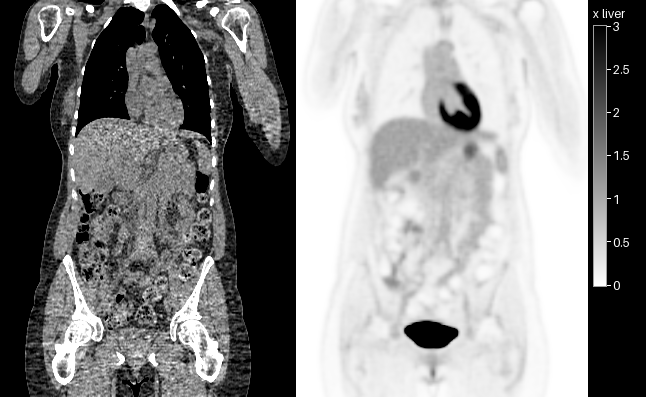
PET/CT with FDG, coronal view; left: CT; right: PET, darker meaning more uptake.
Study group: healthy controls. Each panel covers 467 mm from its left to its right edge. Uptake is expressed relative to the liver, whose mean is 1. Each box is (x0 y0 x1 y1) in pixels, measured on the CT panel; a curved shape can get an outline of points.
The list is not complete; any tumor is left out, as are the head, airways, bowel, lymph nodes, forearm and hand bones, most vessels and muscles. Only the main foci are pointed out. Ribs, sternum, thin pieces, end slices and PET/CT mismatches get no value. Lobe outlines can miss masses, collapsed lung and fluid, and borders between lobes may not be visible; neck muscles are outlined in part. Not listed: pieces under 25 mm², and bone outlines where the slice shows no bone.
The plane lies in the middle of the trunk.
The urinary bladder is at (113 328 156 343), peak above 3 times the liver's mean, the top of the scale. The gallbladder is at (94 171 112 192), mean uptake 0.6 times the liver's. Liver, (73 120 178 195) and (180 133 186 137), here 1.0 times the whole liver's mean. Left lower lobe: (181 122 210 141). Right lower lobe at outline 99,111 126,114 128,119 102,116 88,122 75,135 78,120. Right middle lobe (78 82 126 119): mean uptake 0.2 times the liver's. Left upper lobe (152 6 209 125): mean uptake 0.2 times the liver's. The right upper lobe is at (83 9 143 83), mean uptake 0.2 times the liver's. Pancreas (119 164 140 189) and (158 157 170 172): mean uptake 0.8 times the liver's. Spleen, (195 142 210 173), mean uptake 0.9 times the liver's. Stomach (162 139 187 173): mean uptake 1.3 times the liver's. Myocardium, outline 165,92 173,92 181,100 183,108 181,124 173,128 162,128 151,124 146,116 148,105 150,115 157,122 163,125 170,125 177,121 180,115 179,105 173,97 165,94, peak above 3 times the liver's mean, the top of the scale. Left atrium: (148 88 161 104). Right atrium (124 85 144 116): mean uptake 0.8 times the liver's. The left ventricle is at (149 94 179 124), mean uptake 2.4 times the liver's. Aorta (146 192 157 223) and (139 45 157 58): mean uptake 0.8 times the liver's. Left iliac artery: (151 242 159 266) and (165 289 168 298). Right iliac artery at (123 252 136 269) and (105 289 110 298). The left iliac vein is at (142 249 152 260). Left external iliac vein: (163 299 170 311). The right external iliac vein is at (102 297 108 311). Pulmonary artery (140 57 160 74): mean uptake 0.8 times the liver's. The left gluteus medius is at (206 267 225 332), mean uptake 0.2 times the liver's. The right gluteus medius is at (43 265 65 339), mean uptake 0.3 times the liver's. The left gluteus minimus is at (198 284 214 333), mean uptake 0.3 times the liver's. The right gluteus minimus is at (60 277 73 324) and (55 327 59 334), mean uptake 0.3 times the liver's. Left iliopsoas, (168 261 200 310), mean uptake 0.3 times the liver's. The right iliopsoas is at (76 271 108 314), mean uptake 0.3 times the liver's. Left ilium and acetabulum, outline 207,256 211,256 212,263 199,287 197,305 195,306 195,311 200,317 197,321 184,321 181,326 177,324 175,339 173,340 169,334 170,322 175,313 182,308 198,283, mean uptake 0.5 times the liver's. Left inferior pubic (ischiopubic) ramus at (148 353 156 365). The right ilium and acetabulum are at outline 66,255 70,256 75,282 87,308 100,319 103,327 103,336 99,340 92,339 91,335 94,330 90,324 88,326 87,323 82,321 74,321 72,317 76,311 76,303 74,302 74,289 62,261, mean uptake 0.5 times the liver's. Right inferior pubic (ischiopubic) ramus: (116 352 124 365). Left clavicle at (196 0 206 8). The right clavicle is at (86 6 92 12). The left femur is at (179 321 222 381), mean uptake 0.3 times the liver's. Right femur (52 321 90 384): mean uptake 0.3 times the liver's. Left humerus (221 6 248 52): mean uptake 0.2 times the liver's. Right humerus (38 4 61 41): mean uptake 0.2 times the liver's. Left scapula, (229 0 239 6) and (210 7 217 15), mean uptake 0.2 times the liver's. Right scapula at (66 7 73 15). The vertebra is at (134 0 148 9), mean uptake 0.9 times the liver's. Right ribs at (124 0 129 2) and (104 18 110 27) and (91 40 94 47) and (82 67 84 74) and (77 86 80 96) and (74 111 76 118) and (72 127 75 134) and (69 145 73 154) and (71 168 73 179) and (72 189 75 198). The left ribs are at (162 0 179 14) and (191 31 195 37) and (204 56 206 62) and (207 76 209 84) and (210 100 212 106) and (212 119 214 126) and (212 138 214 145) and (212 157 214 165) and (210 180 214 188) and (210 199 212 204).